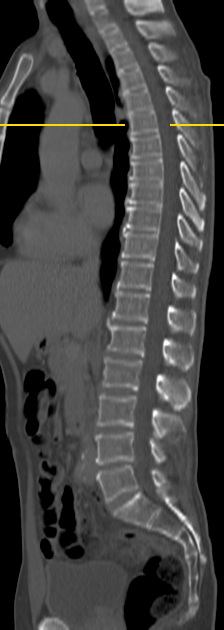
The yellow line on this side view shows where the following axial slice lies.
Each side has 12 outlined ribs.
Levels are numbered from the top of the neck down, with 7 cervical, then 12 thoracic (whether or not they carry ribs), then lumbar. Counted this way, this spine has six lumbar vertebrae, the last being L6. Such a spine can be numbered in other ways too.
The line runs through the body of T6.
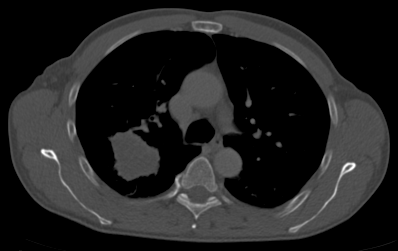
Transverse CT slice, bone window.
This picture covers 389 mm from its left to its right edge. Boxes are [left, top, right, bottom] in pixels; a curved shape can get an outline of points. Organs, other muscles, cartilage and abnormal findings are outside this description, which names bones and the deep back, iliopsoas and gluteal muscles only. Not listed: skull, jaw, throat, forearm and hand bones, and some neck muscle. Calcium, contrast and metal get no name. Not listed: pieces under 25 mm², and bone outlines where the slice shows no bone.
The T6 vertebra is at [182, 157, 215, 191] and outline 178,195 192,203 201,204 209,200 218,200 220,203 204,209 195,217 185,205 176,200. Left 3rd rib at [275, 43, 305, 66]. Left 4th rib at [327, 97, 337, 125]. Left 5th rib at [319, 152, 331, 176]. Left 6th rib at [276, 190, 309, 216]. Left 7th rib at [219, 194, 230, 203]. Right 3rd rib at [105, 32, 138, 54]. The right 4th rib is at [69, 84, 78, 105]. Right 5th rib at [67, 121, 75, 142]. Right 6th rib at [79, 157, 98, 185]. Right 7th rib: [162, 185, 180, 198]. Sternum: [192, 21, 221, 32]. The left scapula is at outline 346,162 355,163 355,167 341,177 335,195 312,219 297,230 290,231 292,227 313,216 331,196 341,168. The right scapula is at outline 43,148 51,149 55,153 60,165 61,176 75,196 87,208 108,220 109,223 101,223 70,193 60,180 56,162 41,153. Left deep back muscles at [201, 209, 237, 229]. Right deep back muscles: [153, 204, 191, 228].